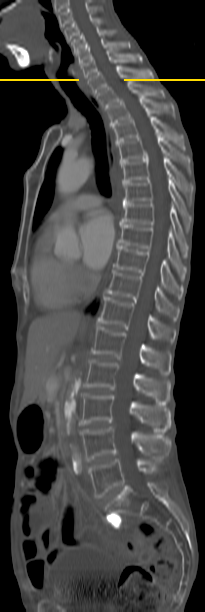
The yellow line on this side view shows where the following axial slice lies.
Level: T1.
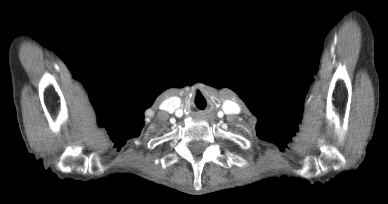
CT, axial slice, soft-tissue window.
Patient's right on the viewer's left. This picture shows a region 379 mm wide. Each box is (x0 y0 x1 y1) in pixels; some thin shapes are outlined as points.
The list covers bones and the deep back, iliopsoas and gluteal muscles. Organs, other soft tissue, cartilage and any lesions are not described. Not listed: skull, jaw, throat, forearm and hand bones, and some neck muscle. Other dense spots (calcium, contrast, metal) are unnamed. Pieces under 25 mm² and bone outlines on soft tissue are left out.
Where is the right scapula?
At (59 146 80 170) and (79 159 87 171).
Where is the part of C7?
At (185 118 190 123).
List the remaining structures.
Right humerus: (38 72 66 131)
Left 1st rib: (213 125 248 148)
Left scapula: (321 146 343 165) and (319 160 325 169)
Part of T2: (211 149 230 168) and (162 155 176 166)
Left deep back muscles: (203 165 225 186)
Right 1st rib: (148 125 180 148)
Left clavicle: (300 159 320 174)
Left 2nd rib: (230 156 244 166)
Right clavicle: (86 155 100 170)
Right deep back muscles: (169 162 190 183)
Left humerus: (327 63 351 132)
T1 vertebra: outline 200,122 210,127 213,140 191,138 184,142 185,148 196,161 203,157 208,147 218,145 218,148 212,150 212,157 202,165 201,186 196,189 193,164 182,157 176,147 182,141 183,127